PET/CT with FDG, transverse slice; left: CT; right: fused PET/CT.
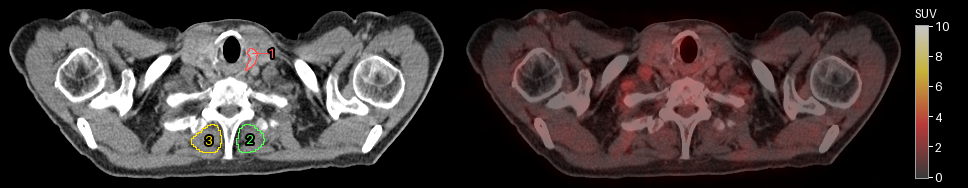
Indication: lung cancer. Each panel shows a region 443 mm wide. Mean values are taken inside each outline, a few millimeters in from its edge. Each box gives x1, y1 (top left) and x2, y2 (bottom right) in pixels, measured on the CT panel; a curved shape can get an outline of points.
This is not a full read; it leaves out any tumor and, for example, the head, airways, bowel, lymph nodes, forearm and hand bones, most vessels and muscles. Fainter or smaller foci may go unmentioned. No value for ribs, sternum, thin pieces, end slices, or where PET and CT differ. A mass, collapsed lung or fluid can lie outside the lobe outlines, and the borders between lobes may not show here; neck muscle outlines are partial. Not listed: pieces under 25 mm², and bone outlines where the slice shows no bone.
The slice passes through the thoracic inlet.
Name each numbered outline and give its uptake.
1: left thyroid lobe
2: left deep back muscles, SUVmean about 0.8
3: right deep back muscles, SUVmean about 1.1
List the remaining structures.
Right thyroid lobe: x1=207 y1=44 x2=213 y2=57
Left clavicle: x1=295 y1=59 x2=317 y2=92; SUVmean about 0.3
Right clavicle: x1=143 y1=55 x2=171 y2=89; SUVmean about 0.7
Left humerus: x1=353 y1=55 x2=404 y2=108; SUVmean about 0.3
Right humerus: x1=55 y1=47 x2=105 y2=101; SUVmean about 0.4
Left scapula: x1=327 y1=77 x2=369 y2=118 and x1=363 y1=125 x2=382 y2=151; SUVmean about 0.7
Right scapula: x1=89 y1=72 x2=134 y2=114 and x1=77 y1=118 x2=95 y2=147; SUVmean about 0.8
Vertebrae (parts of three levels): x1=215 y1=78 x2=246 y2=89 and outline 218,88 227,92 243,90 254,112 252,117 238,124 230,145 230,158 224,157 224,128 214,118 202,114 204,108 210,107 213,90 and x1=191 y1=118 x2=204 y2=132 and x1=258 y1=119 x2=266 y2=129; SUVmean about 1.3
Right ribs: x1=167 y1=90 x2=208 y2=106 and x1=165 y1=117 x2=195 y2=129
Left rib: x1=255 y1=94 x2=286 y2=106